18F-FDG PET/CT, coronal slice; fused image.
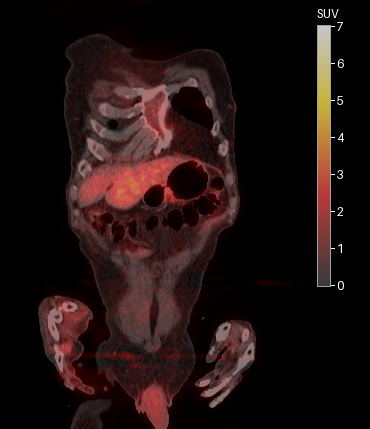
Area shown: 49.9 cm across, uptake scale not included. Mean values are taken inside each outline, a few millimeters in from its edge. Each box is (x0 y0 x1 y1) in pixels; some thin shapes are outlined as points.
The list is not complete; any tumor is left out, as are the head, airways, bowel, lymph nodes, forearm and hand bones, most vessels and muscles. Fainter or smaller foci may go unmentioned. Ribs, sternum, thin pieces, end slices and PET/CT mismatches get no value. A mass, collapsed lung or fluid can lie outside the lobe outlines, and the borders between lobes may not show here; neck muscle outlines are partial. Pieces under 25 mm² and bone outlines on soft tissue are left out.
The plane lies in the front part of the trunk.
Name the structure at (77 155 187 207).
Liver, mean SUV 2.3.
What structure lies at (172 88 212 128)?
Upper lobe of the left lung, mean SUV 0.2, well below the liver.
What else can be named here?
Stomach with its contents: (141 159 209 207); mean SUV 0.6, well below the liver
Middle lobe of the right lung: (108 122 114 126)
Sternum: (140 86 170 149)
Right ribs: (98 103 107 115) and (90 120 104 136) and (86 139 102 156) and (79 159 90 175)
Left ribs: (190 79 196 85) and (206 97 211 106) and (212 122 218 134) and (221 141 227 153)